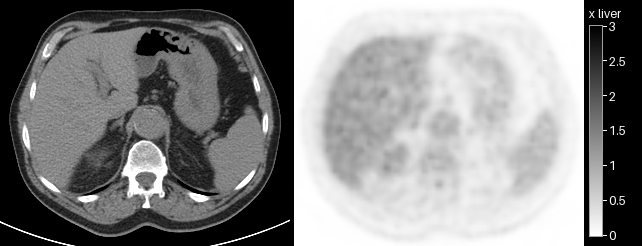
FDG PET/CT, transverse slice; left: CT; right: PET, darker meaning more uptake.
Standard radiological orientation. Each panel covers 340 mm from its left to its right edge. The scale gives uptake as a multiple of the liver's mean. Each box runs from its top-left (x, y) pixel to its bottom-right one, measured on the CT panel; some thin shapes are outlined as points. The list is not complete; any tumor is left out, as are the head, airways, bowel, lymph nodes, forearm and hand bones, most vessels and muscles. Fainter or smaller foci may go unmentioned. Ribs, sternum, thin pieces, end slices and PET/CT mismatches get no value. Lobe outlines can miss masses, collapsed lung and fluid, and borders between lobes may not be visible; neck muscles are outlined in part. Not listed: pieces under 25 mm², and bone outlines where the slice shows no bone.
Abdomen.
Right adrenal gland: (110, 117) to (124, 130). Right kidney: (90, 151) to (106, 165). Liver (29, 26) to (147, 187): mean uptake on this slice 1.0 times the whole liver's mean. Spleen, (208, 106) to (261, 189), mean uptake 0.7 times the liver's. The stomach is at (133, 28) to (219, 129), mean uptake 0.5 times the liver's. The aorta is at (133, 108) to (165, 137), mean uptake 0.8 times the liver's. The inferior vena cava is at (110, 108) to (125, 117). The portal and splenic vein is at (94, 67) to (109, 96). Left deep back muscles (152, 191) to (206, 219): mean uptake 0.2 times the liver's. Right deep back muscles, (84, 191) to (138, 221), mean uptake 0.3 times the liver's. Vertebrae (parts of two levels), (125, 141) to (166, 197) and (134, 188) to (159, 207), mean uptake 0.8 times the liver's. Right ribs: (30, 83) to (34, 99) and (23, 126) to (29, 149) and (122, 172) to (125, 176) and (41, 178) to (58, 191) and (79, 195) to (97, 202). Left ribs: (254, 81) to (259, 91) and (263, 115) to (267, 133) and (235, 171) to (253, 189) and (189, 193) to (208, 201).